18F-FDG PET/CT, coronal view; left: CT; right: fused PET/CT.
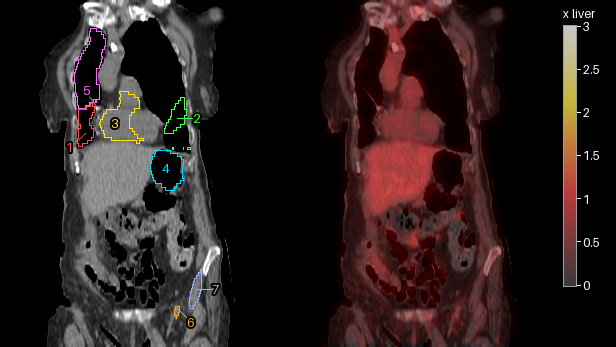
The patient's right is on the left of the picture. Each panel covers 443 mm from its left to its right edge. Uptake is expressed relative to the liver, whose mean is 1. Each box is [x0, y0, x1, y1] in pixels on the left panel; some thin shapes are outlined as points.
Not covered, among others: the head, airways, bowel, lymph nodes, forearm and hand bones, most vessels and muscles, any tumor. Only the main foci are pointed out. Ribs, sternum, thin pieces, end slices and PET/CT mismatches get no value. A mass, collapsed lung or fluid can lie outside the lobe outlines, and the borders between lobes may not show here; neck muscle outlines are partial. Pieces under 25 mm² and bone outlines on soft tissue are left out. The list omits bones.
The plane lies in the front part of the trunk.
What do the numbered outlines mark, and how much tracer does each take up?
1: middle lobe of the right lung, about 0.2 x liver
2: lower lobe of the left lung
3: right ventricle, about 0.7 x liver
4: stomach with its contents, about 0.2 x liver
5: upper lobe of the right lung, about 0.2 x liver
6: left femoral artery
7: left iliopsoas muscle, about 0.3 x liver
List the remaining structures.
Liver: [81, 141, 154, 215]; here 1.0 times the whole liver's mean
Upper lobe of the left lung: [122, 19, 184, 121] and [164, 125, 189, 149]; about 0.1 x liver
Heart muscle: outline 135,109 151,109 152,113 157,113 162,124 156,140 144,140 143,137 138,137 138,134 130,127 130,116 135,112
Left ventricle: [136, 113, 157, 137]; about 0.7 x liver
Aorta: [97, 53, 122, 90]; about 0.8 x liver
Pulmonary artery: [119, 75, 141, 96]; about 0.7 x liver
Left gluteus minimus: [210, 263, 215, 271]